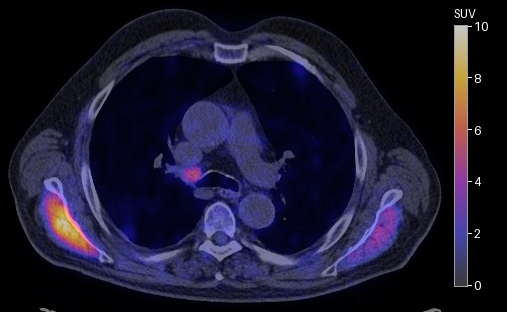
[18F]FDG PET/CT, axial view; PET fused with CT.
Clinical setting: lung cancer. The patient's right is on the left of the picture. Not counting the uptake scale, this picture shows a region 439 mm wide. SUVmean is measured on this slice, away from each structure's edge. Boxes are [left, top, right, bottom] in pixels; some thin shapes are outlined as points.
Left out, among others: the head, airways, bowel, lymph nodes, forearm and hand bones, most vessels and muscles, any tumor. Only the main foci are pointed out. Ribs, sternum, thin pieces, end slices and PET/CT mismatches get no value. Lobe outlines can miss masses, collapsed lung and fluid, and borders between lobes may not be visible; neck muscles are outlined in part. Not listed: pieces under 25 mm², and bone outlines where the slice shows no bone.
Chest.
[{"structure": "left lower lobe", "location": "[256, 191, 333, 252]", "uptake": "SUVmean 0.6"}, {"structure": "right lower lobe", "location": "[116, 196, 205, 247]", "uptake": "SUVmean 0.6"}, {"structure": "left upper lobe", "location": "[237, 62, 355, 218]", "uptake": "SUVmean 0.5"}, {"structure": "right upper lobe", "location": "[89, 57, 232, 219]", "uptake": "SUVmean 0.5"}, {"structure": "aorta", "location": "[182, 100, 227, 146] and [239, 193, 275, 229]", "uptake": "SUVmean 1.1"}, {"structure": "pulmonary artery", "location": "[228, 113, 275, 186]", "uptake": "SUVmean 1.0"}, {"structure": "left deep back muscles", "location": "[226, 254, 265, 280]", "uptake": "SUVmean 1.1"}, {"structure": "right deep back muscles", "location": "[176, 254, 215, 280]", "uptake": "SUVmean 0.9"}, {"structure": "left scapula", "location": "outline 392,189 401,191 400,197 380,212 367,237 337,263 335,274 323,274 361,239 373,224 382,197"}, {"structure": "right scapula", "location": "outline 52,177 58,179 61,183 63,196 71,218 77,223 86,238 95,247 103,251 111,259 110,261 100,260 97,249 80,234 68,219 62,200 45,186 45,180"}, {"structure": "sternum", "location": "[214, 43, 247, 63]"}, {"structure": "vertebrae (parts of two levels)", "location": "[204, 202, 234, 237] and [198, 241, 242, 260] and [215, 272, 222, 280]", "uptake": "SUVmean 1.7"}, {"structure": "right ribs", "location": "outline 111,82 113,83 110,90 95,118 89,118 89,108 92,102 and outline 83,167 90,173 98,199 99,213 108,233 89,206 83,187 and [151, 248, 183, 258]"}, {"structure": "left ribs", "location": "[286, 51, 323, 81] and [354, 136, 365, 181] and outline 346,214 352,214 352,216 338,240 317,252 325,243 326,234 and outline 241,232 252,245 282,257 300,260 292,264 263,260 247,246"}]
An area of increased uptake lies in the chest, right of the midline, next to the right scapula, covering [43, 191, 98, 256]; peak SUV 9.5 in this picture. Focal uptake in the chest, right of the midline, next to the right upper lobe, at [183, 164, 202, 182]: peak SUV 5.1 in this picture. There is a focus of increased uptake in the chest, left of the midline, next to the left scapula (peak SUV 4.4 in this picture), at [350, 206, 396, 259].